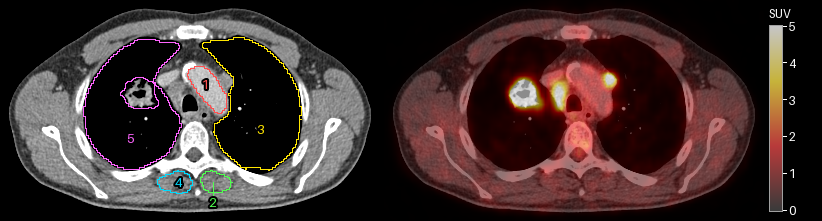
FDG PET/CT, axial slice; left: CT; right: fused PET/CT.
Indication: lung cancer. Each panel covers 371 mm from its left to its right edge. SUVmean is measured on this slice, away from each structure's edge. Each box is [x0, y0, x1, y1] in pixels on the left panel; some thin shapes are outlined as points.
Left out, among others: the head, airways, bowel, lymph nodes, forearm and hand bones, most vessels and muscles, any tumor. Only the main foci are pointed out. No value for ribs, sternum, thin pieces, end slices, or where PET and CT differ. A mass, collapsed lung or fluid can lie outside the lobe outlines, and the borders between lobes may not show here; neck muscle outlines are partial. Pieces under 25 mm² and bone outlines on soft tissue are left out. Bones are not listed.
The slice passes through the chest.
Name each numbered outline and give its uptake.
1: aorta, mean SUV 1.4
2: left paraspinal muscles, mean SUV 0.8
3: upper lobe of the left lung, mean SUV 0.4
4: right paraspinal muscles, mean SUV 0.8
5: upper lobe of the right lung, mean SUV 0.4
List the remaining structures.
Lower lobe of the left lung: [247, 168, 267, 172]
There is a focus of increased uptake in the right lung field, in or next to the upper lobe of the right lung (peak above the display maximum of SUV 5), at [125, 78, 157, 108]. Focal uptake in the chest, left of the midline, next to the upper lobe of the left lung and the aorta, at [220, 73, 232, 86]: peak above the display maximum of SUV 5. There is a focus of increased uptake in the chest, right of the midline, next to the upper lobe of the right lung (peak above the display maximum of SUV 5), at [167, 81, 182, 109].